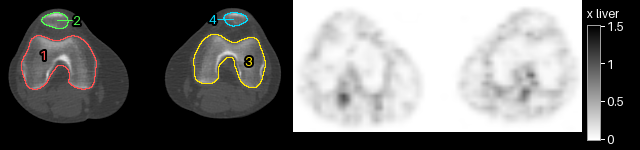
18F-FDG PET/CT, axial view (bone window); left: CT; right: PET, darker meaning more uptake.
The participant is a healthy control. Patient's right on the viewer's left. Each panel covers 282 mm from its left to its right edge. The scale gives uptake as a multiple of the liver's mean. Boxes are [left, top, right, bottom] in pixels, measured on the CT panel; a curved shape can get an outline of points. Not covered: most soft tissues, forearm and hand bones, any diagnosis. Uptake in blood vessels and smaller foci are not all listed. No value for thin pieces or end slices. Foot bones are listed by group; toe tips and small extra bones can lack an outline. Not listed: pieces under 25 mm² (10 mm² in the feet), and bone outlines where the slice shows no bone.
At or near the knees.
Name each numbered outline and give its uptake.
1: right femur, mean uptake 0.1 times the liver's
2: right patella, mean uptake 0.1 times the liver's
3: left femur, mean uptake 0.1 times the liver's
4: left patella